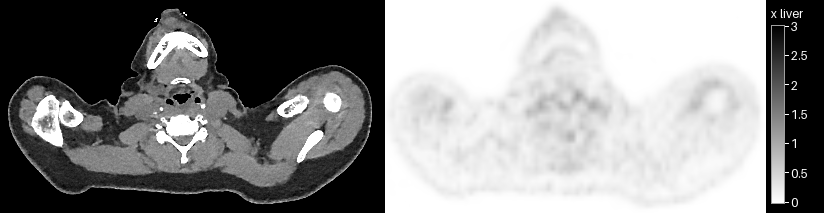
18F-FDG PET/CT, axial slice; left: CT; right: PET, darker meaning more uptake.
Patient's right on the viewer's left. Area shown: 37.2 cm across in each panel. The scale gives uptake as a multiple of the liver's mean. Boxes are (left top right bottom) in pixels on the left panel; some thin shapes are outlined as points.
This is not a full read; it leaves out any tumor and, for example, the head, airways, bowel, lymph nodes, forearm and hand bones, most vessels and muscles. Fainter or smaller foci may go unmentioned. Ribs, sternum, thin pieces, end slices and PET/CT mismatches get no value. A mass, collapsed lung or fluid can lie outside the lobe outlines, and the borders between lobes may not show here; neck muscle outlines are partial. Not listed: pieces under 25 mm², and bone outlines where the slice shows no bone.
Level of the middle cervical spine.
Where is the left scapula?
Outline 316,130 321,130 322,137 319,142 305,153 304,158 297,163 297,158 305,145 306,139.
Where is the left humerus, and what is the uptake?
At (319 87 344 115); mean uptake 0.1 times the liver's.
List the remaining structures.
Left deep back muscles (part): (190 145 215 166); mean uptake 0.4 times the liver's
Right scapula: (33 95 64 148); mean uptake 0.3 times the liver's
Right deep back muscles (part): (152 148 174 164)
Left clavicle: (276 96 308 117); mean uptake 0.2 times the liver's
Right clavicle: (59 101 84 125); mean uptake 0.3 times the liver's
Cervical vertebrae (parts of two levels): (161 114 206 135) and (189 125 197 133) and outline 201,128 206,130 205,138 191,145 186,151 186,161 183,163 181,163 181,151 169,141 158,140 156,136 161,131 171,137 176,144 186,147; mean uptake 0.4 times the liver's